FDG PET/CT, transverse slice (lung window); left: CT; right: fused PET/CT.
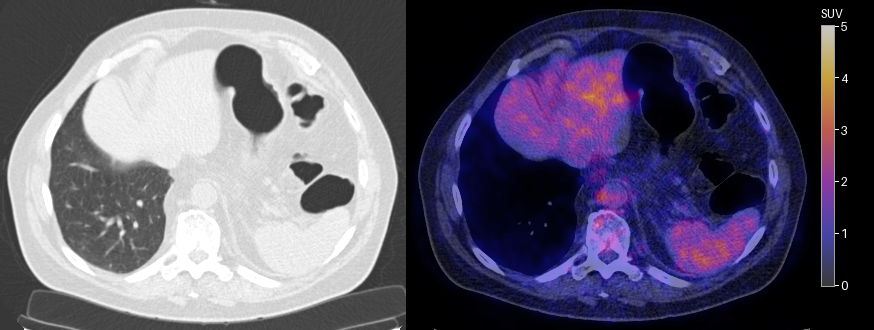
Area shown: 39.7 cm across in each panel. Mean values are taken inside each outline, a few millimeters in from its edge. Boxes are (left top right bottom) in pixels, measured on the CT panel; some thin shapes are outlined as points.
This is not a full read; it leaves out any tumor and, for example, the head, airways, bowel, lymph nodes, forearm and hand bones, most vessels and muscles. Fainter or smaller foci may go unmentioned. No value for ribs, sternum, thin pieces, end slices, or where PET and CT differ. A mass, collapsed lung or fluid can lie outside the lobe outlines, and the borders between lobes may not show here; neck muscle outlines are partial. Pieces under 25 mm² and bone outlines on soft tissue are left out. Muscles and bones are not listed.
Level of the lung bases and upper abdomen.
[{"structure": "left adrenal gland", "location": "(237 212 246 225)"}, {"structure": "liver", "location": "(83 49 219 160)", "uptake": "SUVmean 1.9"}, {"structure": "right lower lobe", "location": "(48 100 173 273)", "uptake": "SUVmean 0.3, well below the liver"}, {"structure": "right middle lobe", "location": "(65 86 90 119)"}, {"structure": "spleen", "location": "(254 208 349 274)", "uptake": "SUVmean 2.0, similar to the liver"}, {"structure": "stomach", "location": "(211 41 287 168)", "uptake": "SUVmean 0.3, well below the liver"}, {"structure": "aorta", "location": "(191 181 216 208)", "uptake": "SUVmean 1.7, similar to the liver"}, {"structure": "inferior vena cava", "location": "(151 148 181 168)", "uptake": "SUVmean 1.5, below the liver"}, {"structure": "portal and splenic vein", "location": "(264 201 283 216) and (294 217 306 223)"}]